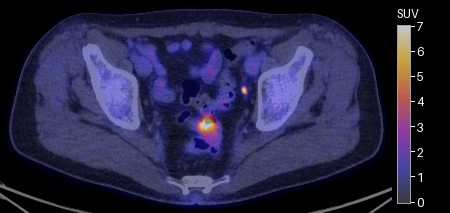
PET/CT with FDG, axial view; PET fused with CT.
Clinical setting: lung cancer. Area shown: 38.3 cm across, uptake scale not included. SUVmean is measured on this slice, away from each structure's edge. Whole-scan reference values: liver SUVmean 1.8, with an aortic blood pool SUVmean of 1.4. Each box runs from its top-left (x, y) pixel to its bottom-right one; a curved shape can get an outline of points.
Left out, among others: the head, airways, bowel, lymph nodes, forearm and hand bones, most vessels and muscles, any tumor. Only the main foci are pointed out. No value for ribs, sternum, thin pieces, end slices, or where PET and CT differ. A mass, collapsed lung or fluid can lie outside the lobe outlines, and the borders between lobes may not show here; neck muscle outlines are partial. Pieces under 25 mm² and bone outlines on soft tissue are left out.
Pelvis.
| Structure | Location | Uptake |
|---|---|---|
| left external iliac artery | (258, 51) to (265, 58) | - |
| right external iliac artery | (131, 52) to (137, 61) | - |
| left external iliac vein | (244, 55) to (259, 74) | SUVmean 1.6, similar to the liver |
| right external iliac vein | (135, 57) to (151, 75) | - |
| left gluteus maximus | (234, 116) to (356, 186) | SUVmean 0.6 |
| right gluteus maximus | (40, 113) to (166, 189) | SUVmean 0.6 |
| left gluteus medius | (310, 49) to (355, 124) | SUVmean 0.7 |
| right gluteus medius | (37, 50) to (74, 120) | SUVmean 0.8 |
| left gluteus minimus | outline (321, 48) (331, 52) (322, 91) (305, 115) (292, 120) (310, 83) (315, 57) | SUVmean 0.8 |
| right gluteus minimus | (66, 44) to (101, 114) | SUVmean 0.8 |
| left iliopsoas | (262, 32) to (310, 68) | SUVmean 0.7 |
| right iliopsoas | (90, 33) to (132, 71) | SUVmean 0.7 |
| left ilium and acetabulum | (257, 47) to (312, 130) | SUVmean 1.3 |
| right ilium | (83, 44) to (138, 129) | SUVmean 1.2 |
| sacrum | (167, 176) to (228, 193) | SUVmean 0.6 |
Further areas of uptake in the abdomen or pelvis: (198, 116) to (215, 132) and (241, 87) to (246, 93); brightest of these: peak above SUV 7, the top of the scale.